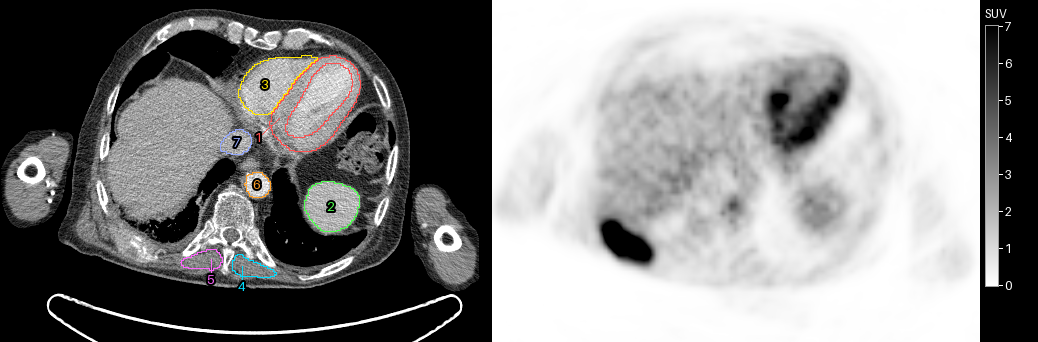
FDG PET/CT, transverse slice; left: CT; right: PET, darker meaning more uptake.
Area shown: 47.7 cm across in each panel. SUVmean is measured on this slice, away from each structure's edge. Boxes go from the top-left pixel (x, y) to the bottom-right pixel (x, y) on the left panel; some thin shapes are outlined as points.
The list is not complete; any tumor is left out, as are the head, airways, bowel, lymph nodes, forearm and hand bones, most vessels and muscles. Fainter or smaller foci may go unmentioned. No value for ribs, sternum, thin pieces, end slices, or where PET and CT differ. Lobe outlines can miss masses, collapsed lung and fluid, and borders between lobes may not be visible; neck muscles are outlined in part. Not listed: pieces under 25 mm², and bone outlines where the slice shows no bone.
Lower chest and upper abdomen.
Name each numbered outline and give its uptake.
1: heart muscle, mean SUV 5.2, well above the liver
2: spleen, mean SUV 2.6, above the liver
3: right ventricle, mean SUV 2.3, similar to the liver
4: left paraspinal muscles, mean SUV 1.1
5: right paraspinal muscles, mean SUV 0.9
6: aorta, mean SUV 2.0, similar to the liver
7: IVC, mean SUV 2.2, similar to the liver
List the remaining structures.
Liver: (109, 78) to (231, 216); mean SUV 2.2
Lower lobe of the left lung: outline (281, 169) (286, 183) (293, 188) (294, 203) (301, 221) (320, 242) (324, 243) (321, 238) (331, 237) (333, 241) (334, 235) (358, 231) (364, 231) (362, 239) (333, 261) (300, 265) (275, 256) (266, 243) (265, 223) (276, 203) (272, 178); mean SUV 0.4, well below the liver
Lower lobe of the right lung: outline (223, 158) (233, 163) (234, 170) (203, 200) (195, 223) (162, 245) (152, 245) (127, 222) (126, 217) (157, 221) (173, 217) (188, 205) (197, 194) (201, 181) and outline (154, 51) (165, 52) (168, 59) (153, 77) (143, 80) (117, 107) (118, 94) (127, 75) (141, 58) and (111, 131) to (114, 139); mean SUV 1.0, below the liver
Middle lobe of the right lung: (158, 31) to (237, 76); mean SUV 0.4, well below the liver
Upper lobe of the left lung: (389, 128) to (394, 144)
Right atrium: (232, 98) to (254, 124)
Left ventricle: (286, 64) to (351, 136); mean SUV 4.2, above the liver
Left humerus: (434, 225) to (460, 251); mean SUV 0.3
Right humerus: (18, 157) to (45, 183); mean SUV 0.6
Sternum: (246, 32) to (274, 48)
Vertebrae (parts of two levels): (206, 192) to (254, 257) and (223, 248) to (233, 268); mean SUV 1.8 away from the focus
Right ribs: (148, 27) to (167, 44) and (107, 87) to (118, 113) and (101, 134) to (108, 158) and (97, 183) to (106, 210) and (183, 221) to (212, 255) and (135, 242) to (155, 259)
Left ribs: (374, 77) to (390, 107) and (386, 148) to (396, 182) and (375, 199) to (387, 224) and outline (254, 229) (257, 229) (259, 238) (274, 265) (269, 265) (260, 258) (257, 247) (249, 236) (249, 232) and (303, 258) to (351, 279)
Focal uptake in the chest, right of the midline, next to the lower lobe of the right lung, at (107, 217) to (163, 264): peak above the display maximum of SUV 7. There is a focus of increased uptake in the spine (SUV up to 4.9 here), at (237, 201) to (245, 209).